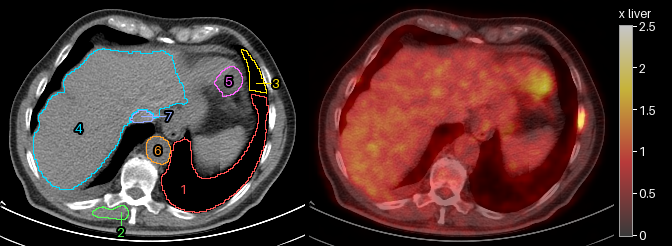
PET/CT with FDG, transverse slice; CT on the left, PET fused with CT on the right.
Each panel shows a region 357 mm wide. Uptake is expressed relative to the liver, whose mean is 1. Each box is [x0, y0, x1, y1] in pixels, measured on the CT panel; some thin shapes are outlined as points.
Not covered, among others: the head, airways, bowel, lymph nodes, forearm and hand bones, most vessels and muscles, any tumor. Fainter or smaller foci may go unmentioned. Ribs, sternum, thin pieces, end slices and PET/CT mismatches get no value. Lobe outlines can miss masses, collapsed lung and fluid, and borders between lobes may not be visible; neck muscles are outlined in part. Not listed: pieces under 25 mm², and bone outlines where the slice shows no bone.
Level of the lung bases and upper abdomen.
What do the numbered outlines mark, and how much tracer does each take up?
1: left lower lobe, mean uptake 0.4 times the liver's
2: right deep back muscles, mean uptake 0.6 times the liver's
3: left upper lobe
4: liver, mean uptake on this slice 1.0 times the whole liver's mean
5: myocardium
6: aorta, mean uptake 0.8 times the liver's
7: inferior vena cava
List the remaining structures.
Right lower lobe: outline 147,123 151,124 152,129 145,138 140,137 125,152 113,177 104,183 92,185 111,163 125,131 129,127 and outline 82,42 91,44 90,48 62,74 58,88 40,101 38,105 41,107 34,111 33,125 30,126 34,109 46,86 54,80 57,68 68,57 74,45
Right middle lobe: [77, 26, 143, 43]
Spleen: [192, 127, 243, 166]; mean uptake 0.8 times the liver's
Stomach: [179, 98, 205, 126]
Right ventricle: [186, 55, 230, 87]; mean uptake 0.9 times the liver's
Left deep back muscles: [137, 209, 177, 226]; mean uptake 0.4 times the liver's
Vertebrae (parts of two levels): [107, 158, 160, 213] and [129, 208, 135, 223]; mean uptake 0.9 times the liver's
Right ribs: [55, 47, 69, 66] and [36, 79, 45, 96] and [26, 109, 31, 128] and [27, 152, 38, 177] and [105, 195, 110, 200] and [68, 200, 99, 208]
Left ribs: [262, 70, 271, 91] and [268, 107, 274, 129] and [260, 145, 269, 163] and [221, 184, 249, 209] and [167, 206, 190, 218]